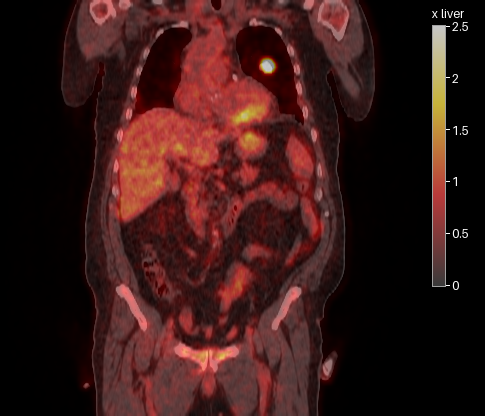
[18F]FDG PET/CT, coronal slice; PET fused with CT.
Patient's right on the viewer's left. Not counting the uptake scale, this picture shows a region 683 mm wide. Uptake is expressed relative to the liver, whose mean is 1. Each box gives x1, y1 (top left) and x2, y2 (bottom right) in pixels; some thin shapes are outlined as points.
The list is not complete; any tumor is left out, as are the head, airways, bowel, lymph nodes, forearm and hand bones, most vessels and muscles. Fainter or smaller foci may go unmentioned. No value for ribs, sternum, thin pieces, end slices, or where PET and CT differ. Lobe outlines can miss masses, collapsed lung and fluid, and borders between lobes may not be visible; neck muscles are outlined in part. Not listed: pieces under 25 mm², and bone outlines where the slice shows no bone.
The plane lies in the middle of the trunk.
The liver is at x1=120 y1=106 x2=233 y2=221, mean uptake on this slice 1.0 times the whole liver's mean. The right middle lobe is at x1=136 y1=78 x2=177 y2=112, mean uptake 0.3 times the liver's. Left upper lobe x1=237 y1=28 x2=300 y2=118: mean uptake 0.3 times the liver's. The right upper lobe is at x1=142 y1=28 x2=189 y2=80, mean uptake 0.2 times the liver's. The pancreas is at x1=240 y1=163 x2=258 y2=187 and x1=199 y1=197 x2=216 y2=215, mean uptake 0.8 times the liver's. Spleen, x1=286 y1=138 x2=312 y2=177, mean uptake 0.8 times the liver's. Stomach, x1=234 y1=134 x2=267 y2=159, mean uptake 1.0 times the liver's. The left thyroid lobe is at x1=219 y1=0 x2=232 y2=15. The right thyroid lobe is at x1=201 y1=0 x2=213 y2=12. Myocardium, outline 243,78 247,78 248,81 258,81 261,87 265,88 271,97 270,112 258,124 249,124 248,127 227,127 226,124 220,124 216,118 216,113 226,122 247,122 248,119 259,116 265,105 264,97 255,87 238,87 237,90 232,90 231,93 225,93 227,84 232,84 233,81 242,81, mean uptake 0.8 times the liver's. Right atrium, x1=175 y1=84 x2=208 y2=118, mean uptake 0.8 times the liver's. Left ventricle x1=213 y1=88 x2=264 y2=121: mean uptake 1.0 times the liver's. Aorta, x1=184 y1=34 x2=225 y2=96, mean uptake 0.7 times the liver's. The left external iliac or femoral artery is at x1=246 y1=325 x2=252 y2=331. The right iliac artery is at x1=166 y1=319 x2=172 y2=327. Left external iliac or femoral vein: x1=244 y1=332 x2=251 y2=346. Right external iliac or femoral vein: x1=167 y1=328 x2=172 y2=337. The portal and splenic vein is at outline 168,156 178,156 180,163 188,163 189,166 200,169 201,177 193,177 193,175 185,171 178,162 174,162 173,159 168,159 and x1=231 y1=172 x2=238 y2=180. Pulmonary artery, x1=209 y1=59 x2=225 y2=80, mean uptake 0.8 times the liver's. Left gluteus minimus: x1=287 y1=303 x2=296 y2=318. The right gluteus minimus is at x1=121 y1=300 x2=131 y2=327. The left iliopsoas is at x1=255 y1=294 x2=283 y2=365, mean uptake 0.3 times the liver's. The right iliopsoas is at x1=134 y1=300 x2=165 y2=368, mean uptake 0.3 times the liver's. The left pubic bone is at x1=209 y1=347 x2=237 y2=371, mean uptake 1.1 times the liver's. The left ilium is at outline 290,288 299,288 300,293 295,299 291,300 287,312 283,318 279,319 277,327 272,327 274,319 278,318 278,313 282,309 286,294, mean uptake 0.7 times the liver's. The right pubic bone is at x1=176 y1=344 x2=207 y2=368, mean uptake 1.1 times the liver's. Right ilium, outline 120,285 125,285 131,291 131,296 136,303 137,309 145,319 144,331 140,327 136,316 133,315 127,300 117,293 116,288 119,288, mean uptake 0.8 times the liver's. Left clavicle: x1=278 y1=0 x2=284 y2=2. Right clavicle at x1=152 y1=0 x2=161 y2=2. The left humerus is at x1=318 y1=0 x2=347 y2=40, mean uptake 0.5 times the liver's. Right humerus x1=90 y1=0 x2=115 y2=24: mean uptake 0.6 times the liver's. Left scapula: x1=304 y1=0 x2=312 y2=8. Right scapula at x1=120 y1=0 x2=130 y2=8. The right ribs are at x1=173 y1=22 x2=186 y2=27 and x1=156 y1=28 x2=162 y2=37 and x1=143 y1=50 x2=148 y2=58 and x1=137 y1=69 x2=141 y2=74 and x1=132 y1=88 x2=136 y2=96 and x1=126 y1=109 x2=131 y2=118 and x1=117 y1=131 x2=121 y2=140 and x1=114 y1=160 x2=117 y2=171. Left ribs at x1=249 y1=19 x2=264 y2=24 and x1=275 y1=28 x2=281 y2=33 and x1=287 y1=47 x2=293 y2=55 and x1=294 y1=66 x2=299 y2=74 and x1=296 y1=81 x2=300 y2=93 and x1=303 y1=106 x2=306 y2=118 and x1=311 y1=128 x2=315 y2=140 and x1=318 y1=166 x2=321 y2=174.
There is a focus of increased uptake in the left lung field, in or next to the left upper lobe (peak above 2.5 times the liver's mean, the top of the scale), at x1=260 y1=59 x2=275 y2=71.